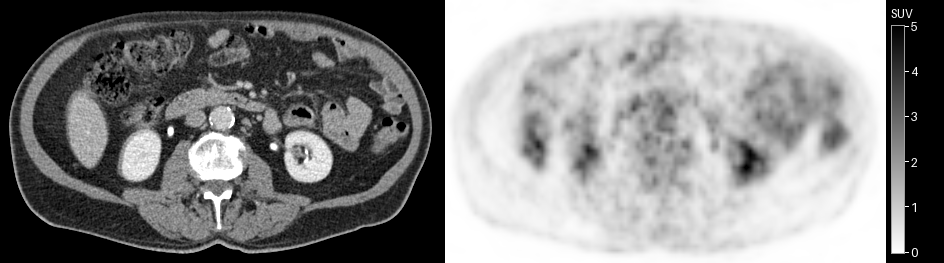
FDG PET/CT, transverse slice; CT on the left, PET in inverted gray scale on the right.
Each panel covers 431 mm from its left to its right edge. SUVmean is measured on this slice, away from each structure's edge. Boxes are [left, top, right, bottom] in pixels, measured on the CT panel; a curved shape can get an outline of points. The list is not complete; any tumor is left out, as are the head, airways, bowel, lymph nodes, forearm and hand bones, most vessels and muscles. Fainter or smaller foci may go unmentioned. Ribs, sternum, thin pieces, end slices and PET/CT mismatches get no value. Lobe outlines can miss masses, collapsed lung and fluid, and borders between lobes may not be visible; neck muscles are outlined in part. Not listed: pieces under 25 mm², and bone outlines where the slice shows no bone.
Abdominal level.
Left kidney [283, 131, 332, 181]: SUVmean 2.5. Right kidney [120, 130, 161, 180]: SUVmean 2.5. The liver is at [68, 91, 107, 167], SUVmean 2.2. Aorta [210, 105, 233, 129]: SUVmean 2.6. Inferior vena cava, [186, 110, 205, 126], SUVmean 1.9. Left deep back muscles, [223, 201, 292, 238], SUVmean 0.7. The right deep back muscles are at [145, 202, 212, 237], SUVmean 0.9. Left psoas, [246, 153, 272, 192], SUVmean 0.7. Right psoas [162, 142, 187, 192]: SUVmean 0.8. The vertebrae (parts of two levels) are at [190, 137, 238, 175] and [206, 165, 241, 180] and [203, 191, 230, 227], SUVmean 2.0.
On PET there is increased uptake at [297, 150, 310, 171], in or next to the left kidney (peak above SUV 5, the top of the scale).